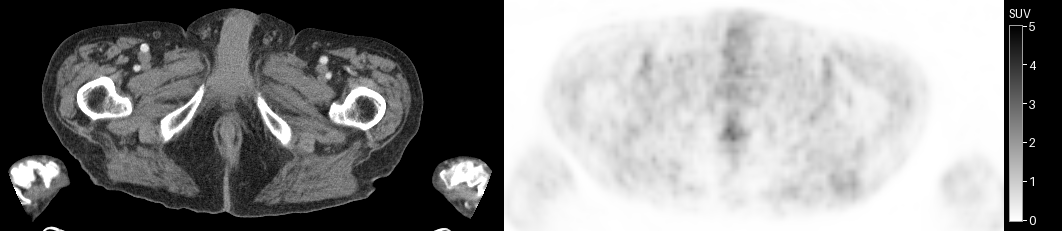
18F-FDG PET/CT, axial view; CT on the left, PET in inverted gray scale on the right.
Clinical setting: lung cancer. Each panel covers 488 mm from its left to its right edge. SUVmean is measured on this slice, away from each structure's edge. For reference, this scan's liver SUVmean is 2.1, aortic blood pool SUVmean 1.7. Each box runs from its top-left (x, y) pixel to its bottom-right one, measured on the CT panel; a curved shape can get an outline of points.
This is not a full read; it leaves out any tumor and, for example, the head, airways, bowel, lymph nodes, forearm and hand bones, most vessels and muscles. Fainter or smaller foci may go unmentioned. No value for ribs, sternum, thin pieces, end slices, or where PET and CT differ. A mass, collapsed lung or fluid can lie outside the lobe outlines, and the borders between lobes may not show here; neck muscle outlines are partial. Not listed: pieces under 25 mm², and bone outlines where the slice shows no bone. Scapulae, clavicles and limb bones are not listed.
The slice passes through the pelvis.
The left gluteus maximus is at (262, 143) to (364, 201), SUVmean about 0.8. The right gluteus maximus is at (98, 137) to (194, 194), SUVmean about 0.8. The left hip bone is at (257, 94) to (290, 144), SUVmean about 0.5. Right hip bone outline (202, 85) (201, 101) (187, 124) (165, 139) (161, 134) (161, 120) (190, 102): SUVmean about 0.5.